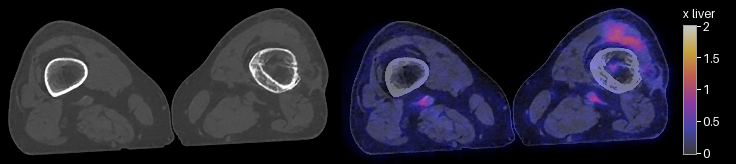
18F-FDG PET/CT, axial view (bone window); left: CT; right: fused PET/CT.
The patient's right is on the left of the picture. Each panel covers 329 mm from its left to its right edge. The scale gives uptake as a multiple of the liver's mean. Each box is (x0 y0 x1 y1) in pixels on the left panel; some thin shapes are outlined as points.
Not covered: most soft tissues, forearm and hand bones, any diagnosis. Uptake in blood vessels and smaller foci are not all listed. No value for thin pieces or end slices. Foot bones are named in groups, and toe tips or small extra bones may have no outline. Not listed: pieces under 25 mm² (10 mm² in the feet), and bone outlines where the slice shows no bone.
Thigh level.
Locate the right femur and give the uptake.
At (43 57 88 96); about 0.1 x liver.
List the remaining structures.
Left femur: (249 46 300 93); about 0.2 x liver